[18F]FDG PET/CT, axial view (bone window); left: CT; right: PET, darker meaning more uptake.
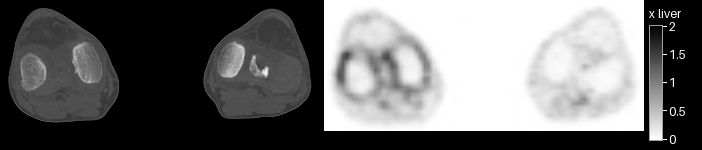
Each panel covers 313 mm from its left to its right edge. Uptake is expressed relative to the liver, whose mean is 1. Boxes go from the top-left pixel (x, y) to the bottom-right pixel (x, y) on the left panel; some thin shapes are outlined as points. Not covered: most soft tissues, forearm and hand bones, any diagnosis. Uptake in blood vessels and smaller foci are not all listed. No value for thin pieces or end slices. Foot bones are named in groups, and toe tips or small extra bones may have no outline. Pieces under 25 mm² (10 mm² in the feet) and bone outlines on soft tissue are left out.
Knee region.
Left femur, (217, 39) to (246, 79) and (281, 62) to (297, 83), mean uptake 0.1 times the liver's. The right femur is at (66, 39) to (102, 86) and (20, 51) to (48, 92), mean uptake 0.1 times the liver's outside the focus. The left tibia is at (249, 54) to (271, 81).
A focus of increased uptake lies in the right knee region, next to the right femur, at (12, 50) to (29, 86); peak uptake 1.5 times the liver's mean. Focal uptake in the right knee region, next to the right femur, at (43, 49) to (94, 98): peak uptake 1.4 times the liver's mean. There is a focus of increased uptake at the edge of the right femur (peak uptake 1.0 times the liver's mean), at (90, 44) to (105, 70). Focal uptake in the right knee region, next to the right femur, at (100, 77) to (104, 84): peak uptake 0.9 times the liver's mean. Blood vessels and other physiologic uptake can look like this, as can disease.